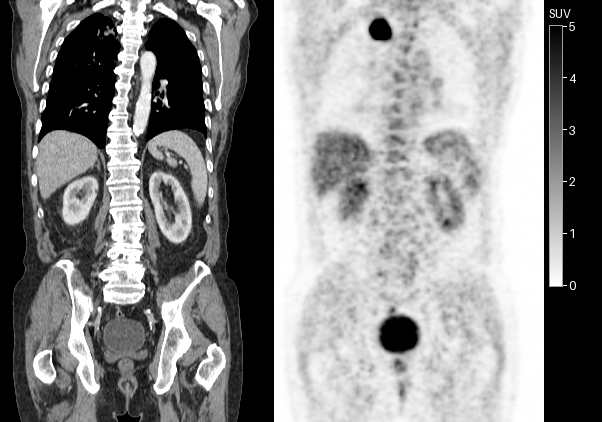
FDG PET/CT, coronal reformat; left: CT; right: PET, darker meaning more uptake.
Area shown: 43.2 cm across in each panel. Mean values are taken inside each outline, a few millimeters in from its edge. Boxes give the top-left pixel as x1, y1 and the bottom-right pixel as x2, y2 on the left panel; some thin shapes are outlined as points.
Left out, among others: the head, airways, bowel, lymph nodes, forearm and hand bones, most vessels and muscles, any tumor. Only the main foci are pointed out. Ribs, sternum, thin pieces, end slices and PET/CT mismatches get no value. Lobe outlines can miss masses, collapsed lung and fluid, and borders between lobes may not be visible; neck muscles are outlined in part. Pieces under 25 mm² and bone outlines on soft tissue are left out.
The plane lies in the back part of the trunk.
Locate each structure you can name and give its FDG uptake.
On this slice:
- Right adrenal gland: x1=91 y1=159 x2=99 y2=170
- Urinary bladder: x1=104 y1=321 x2=143 y2=352; peak above SUV 5, the top of the scale
- Left kidney: x1=149 y1=171 x2=190 y2=243; SUVmean 1.9
- Right kidney: x1=62 y1=176 x2=97 y2=224; SUVmean 2.6
- Liver: x1=37 y1=131 x2=97 y2=200; SUVmean 2.7
- Left lower lobe: x1=146 y1=73 x2=205 y2=140 and x1=153 y1=79 x2=157 y2=87; SUVmean 0.4
- Right lower lobe: x1=38 y1=73 x2=114 y2=147; SUVmean 0.6
- Left upper lobe: x1=145 y1=19 x2=201 y2=95; SUVmean 0.5
- Right upper lobe: x1=49 y1=13 x2=119 y2=85; SUVmean 0.6
- Spleen: outline 165,131 181,131 197,146 203,158 206,174 203,202 197,202 193,194 191,187 192,176 185,158 166,145 156,146 162,158 155,158 151,155 148,144 154,137 and x1=167 y1=159 x2=176 y2=166; SUVmean 2.0
- Aorta: x1=132 y1=51 x2=154 y2=136; SUVmean 1.6
- Pulmonary artery: x1=164 y1=86 x2=167 y2=98
- Left gluteus maximus: x1=200 y1=407 x2=206 y2=421
- Right gluteus maximus: x1=51 y1=407 x2=62 y2=421 and x1=28 y1=328 x2=32 y2=335
- Left gluteus medius: x1=193 y1=276 x2=224 y2=340; SUVmean 1.0
- Right gluteus medius: x1=31 y1=268 x2=65 y2=350; SUVmean 1.0
- Left gluteus minimus: x1=182 y1=298 x2=203 y2=344; SUVmean 1.5
- Right gluteus minimus: x1=63 y1=315 x2=69 y2=337
- Left psoas: x1=141 y1=197 x2=157 y2=262; SUVmean 1.1
- Left iliacus: x1=161 y1=276 x2=190 y2=299; SUVmean 1.0
- Right psoas: x1=96 y1=191 x2=107 y2=248; SUVmean 1.3
- Right iliacus: x1=77 y1=279 x2=85 y2=290
- Left ilium, acetabulum and ischium: outline 196,261 201,261 205,264 209,268 209,273 191,289 182,304 182,325 187,332 187,337 190,339 189,346 175,360 175,374 168,389 163,393 157,393 153,384 157,380 159,358 166,329 161,312 162,306 175,300 188,288 188,285 195,277; SUVmean 0.8
- Right hip bone: outline 60,259 67,259 71,263 72,286 86,298 88,316 82,326 82,335 92,360 93,380 98,384 98,389 95,393 90,393 84,387 76,370 79,362 68,348 72,302 63,270 58,265 53,265; SUVmean 0.9
- Sacrum: x1=103 y1=291 x2=142 y2=303; SUVmean 1.2
- Left clavicle: x1=188 y1=0 x2=198 y2=3
- Left femur: x1=196 y1=343 x2=225 y2=389; SUVmean 0.5
- Right femur: x1=33 y1=351 x2=54 y2=383; SUVmean 0.4
- Left scapula: outline 199,0 203,0 205,4 217,4 220,9 221,23 219,40 221,58 221,85 219,98 220,108 218,110 215,106 215,101 218,97 219,86 221,83 221,73 219,68 219,43 213,24 197,12 196,4 and x1=232 y1=0 x2=243 y2=7; SUVmean 0.7
- Right scapula: outline 40,0 62,1 54,11 40,43 34,71 37,89 34,89 34,68 41,37 and x1=65 y1=0 x2=73 y2=3; SUVmean 0.8
- Vertebrae (parts of 17 levels): x1=121 y1=2 x2=144 y2=14 and x1=121 y1=13 x2=143 y2=29 and x1=121 y1=30 x2=140 y2=44 and x1=120 y1=43 x2=139 y2=57 and x1=116 y1=56 x2=136 y2=72 and x1=115 y1=69 x2=132 y2=85 and x1=115 y1=84 x2=128 y2=100 and x1=110 y1=101 x2=126 y2=113 and x1=108 y1=116 x2=128 y2=130 and x1=106 y1=133 x2=135 y2=147 and x1=107 y1=150 x2=139 y2=164 and x1=107 y1=167 x2=138 y2=183 and x1=108 y1=186 x2=140 y2=205 and x1=110 y1=206 x2=142 y2=226 and x1=112 y1=227 x2=142 y2=247 and x1=107 y1=246 x2=140 y2=267 and x1=100 y1=266 x2=143 y2=288; SUVmean 1.8
- Right ribs: x1=93 y1=0 x2=113 y2=10 and x1=113 y1=11 x2=121 y2=18 and x1=66 y1=21 x2=78 y2=29 and x1=117 y1=26 x2=120 y2=33 and x1=55 y1=38 x2=62 y2=46 and x1=49 y1=51 x2=56 y2=61 and x1=46 y1=66 x2=51 y2=76 and x1=42 y1=83 x2=48 y2=95 and x1=39 y1=99 x2=45 y2=112 and x1=35 y1=120 x2=40 y2=134 and x1=33 y1=146 x2=36 y2=157 and x1=32 y1=176 x2=36 y2=187 and x1=37 y1=208 x2=42 y2=217
- Left ribs: x1=154 y1=4 x2=176 y2=18 and x1=145 y1=15 x2=151 y2=22 and x1=143 y1=30 x2=145 y2=33 and x1=186 y1=32 x2=195 y2=40 and x1=198 y1=51 x2=203 y2=59 and x1=202 y1=66 x2=206 y2=76 and x1=202 y1=83 x2=208 y2=93 and x1=204 y1=99 x2=210 y2=112 and x1=205 y1=116 x2=210 y2=128 and x1=206 y1=139 x2=211 y2=153 and x1=207 y1=161 x2=212 y2=172 and x1=209 y1=188 x2=212 y2=198 and x1=206 y1=216 x2=209 y2=222
On PET there is increased uptake at x1=171 y1=221 x2=173 y2=224, in or next to the left kidney (peak SUV 4.3 in this picture). Increased uptake in or close to the right kidney lies at x1=83 y1=184 x2=89 y2=190; peak above SUV 5, the top of the scale.
A focus of increased uptake lies in the right lung field, in or next to the right upper lobe, at x1=94 y1=19 x2=117 y2=40; peak above SUV 5, the top of the scale.